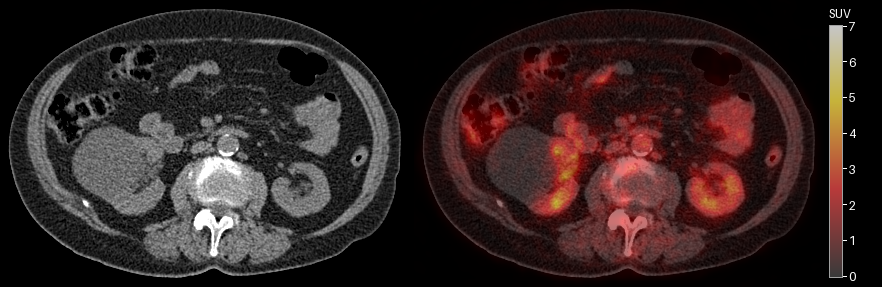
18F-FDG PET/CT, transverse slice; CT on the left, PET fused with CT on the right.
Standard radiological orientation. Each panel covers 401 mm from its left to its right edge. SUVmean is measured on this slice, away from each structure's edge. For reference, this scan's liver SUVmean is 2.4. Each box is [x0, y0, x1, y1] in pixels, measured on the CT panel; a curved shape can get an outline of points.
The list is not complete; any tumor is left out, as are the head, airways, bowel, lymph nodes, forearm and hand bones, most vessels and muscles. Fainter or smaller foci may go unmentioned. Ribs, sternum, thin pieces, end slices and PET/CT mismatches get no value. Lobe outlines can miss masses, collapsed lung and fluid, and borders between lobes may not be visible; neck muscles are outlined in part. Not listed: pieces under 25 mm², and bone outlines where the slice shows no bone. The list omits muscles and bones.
Abdomen.
Outlined structures:
Left kidney: [272, 163, 329, 216]; mean SUV 2.8, above the liver
Right kidney: [101, 168, 164, 214] and [102, 129, 163, 165]; mean SUV 1.6, below the liver
Aorta: [216, 135, 238, 154]; mean SUV 2.4, similar to the liver
IVC: [192, 141, 211, 153]
On PET there is increased uptake at [139, 198, 146, 207], in or next to the right kidney (SUV up to 5.0 here).